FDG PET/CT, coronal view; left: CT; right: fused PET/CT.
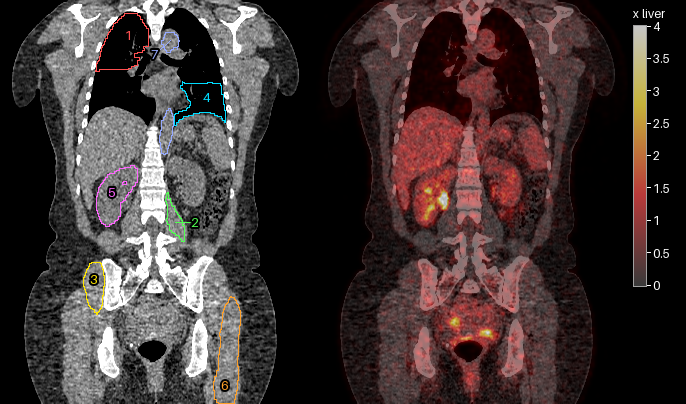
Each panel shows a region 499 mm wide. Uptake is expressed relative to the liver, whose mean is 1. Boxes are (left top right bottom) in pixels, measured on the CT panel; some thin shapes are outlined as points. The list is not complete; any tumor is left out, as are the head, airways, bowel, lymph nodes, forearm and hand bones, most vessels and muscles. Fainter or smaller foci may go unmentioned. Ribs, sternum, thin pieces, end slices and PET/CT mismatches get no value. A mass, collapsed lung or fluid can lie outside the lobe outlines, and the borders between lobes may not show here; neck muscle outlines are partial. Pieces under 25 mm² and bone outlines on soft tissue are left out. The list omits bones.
The plane lies in the middle of the trunk.
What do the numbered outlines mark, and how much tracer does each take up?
1: upper lobe of the right lung, about 0.2 x liver
2: left psoas muscle, about 0.2 x liver
3: right gluteus medius, about 0.3 x liver
4: lower lobe of the left lung, about 0.2 x liver
5: right kidney, about 1.4 x liver
6: left gluteus maximus, about 0.2 x liver
7: aorta, about 0.8 x liver
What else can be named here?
Left adrenal: (173 146 179 150)
Right adrenal: (133 151 139 161)
Left kidney: (168 157 206 208); about 1.1 x liver
Liver: (79 108 143 210); here 1.0 times the whole liver's mean
Lower lobe of the right lung: (88 79 153 125); about 0.3 x liver
Middle lobe of the right lung: (93 70 130 88); about 0.3 x liver
Upper lobe of the left lung: (164 10 221 84); about 0.3 x liver
Spleen: (183 116 229 170) and (175 136 178 140) and (189 145 192 148); about 0.8 x liver
Stomach with its contents: (177 126 195 141); about 0.9 x liver
Left atrium: (145 75 172 97); about 0.8 x liver
Pulmonary artery: (171 50 181 58)
Right gluteus maximus: (63 290 95 403); about 0.2 x liver
Left gluteus medius: (204 263 227 320); about 0.2 x liver
Right psoas muscle: (122 193 139 236); about 0.2 x liver
On PET there is increased uptake at (108 187 115 194), (108 202 118 219) and (121 190 132 210), in or next to the right kidney (highest among them: peak above the display maximum of 4 x liver).
There is also increased uptake at (163 329 176 337), (133 318 142 325) and (144 337 154 339) (highest among them: peak above the display maximum of 4 x liver).